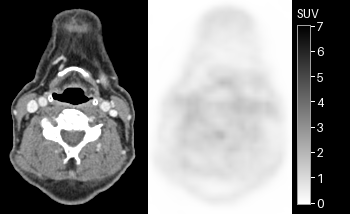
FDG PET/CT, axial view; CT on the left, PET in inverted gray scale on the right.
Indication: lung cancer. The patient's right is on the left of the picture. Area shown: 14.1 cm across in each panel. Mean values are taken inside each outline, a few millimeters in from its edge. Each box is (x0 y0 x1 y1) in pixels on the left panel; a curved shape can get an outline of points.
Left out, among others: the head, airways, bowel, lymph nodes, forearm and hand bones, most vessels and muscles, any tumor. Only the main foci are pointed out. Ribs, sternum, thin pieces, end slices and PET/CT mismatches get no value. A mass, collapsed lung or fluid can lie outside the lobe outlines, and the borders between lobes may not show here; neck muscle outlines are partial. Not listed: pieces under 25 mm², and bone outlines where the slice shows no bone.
Middle of the neck.
The cervical vertebrae (parts of two levels) are at (63 109 84 122) and outline 60,115 62,122 71,127 79,126 83,117 87,118 89,129 101,124 96,139 86,142 77,152 79,163 73,156 65,162 68,157 65,147 43,134 42,121 45,118 52,127 57,127, SUVmean about 1.2.